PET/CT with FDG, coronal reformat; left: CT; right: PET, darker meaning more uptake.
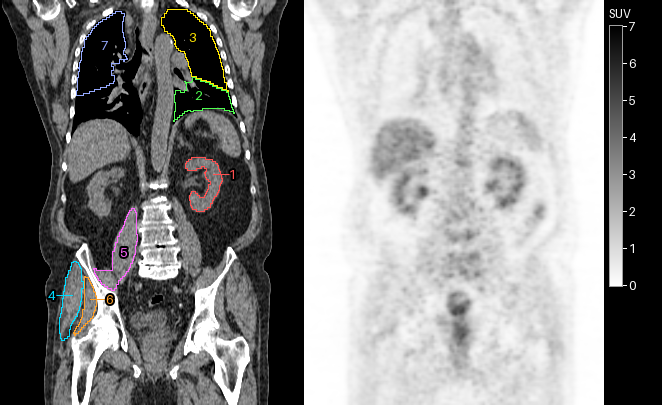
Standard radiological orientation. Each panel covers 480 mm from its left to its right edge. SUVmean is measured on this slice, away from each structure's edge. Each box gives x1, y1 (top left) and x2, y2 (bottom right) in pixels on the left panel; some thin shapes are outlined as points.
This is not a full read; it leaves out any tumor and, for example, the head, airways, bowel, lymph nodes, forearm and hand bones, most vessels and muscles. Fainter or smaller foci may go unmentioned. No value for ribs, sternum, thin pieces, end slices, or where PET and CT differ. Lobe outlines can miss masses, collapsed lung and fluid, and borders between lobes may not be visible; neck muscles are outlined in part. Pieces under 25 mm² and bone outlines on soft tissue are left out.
The plane lies in the back part of the trunk.
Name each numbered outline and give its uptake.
1: left kidney, SUVmean about 3.0
2: left lower lobe, SUVmean about 0.7
3: left upper lobe, SUVmean about 0.6
4: right gluteus medius, SUVmean about 1.1
5: right iliopsoas, SUVmean about 1.3
6: right gluteus minimus, SUVmean about 1.0
7: right upper lobe, SUVmean about 0.5
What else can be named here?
Left adrenal gland: x1=178 y1=135 x2=190 y2=147
Right adrenal gland: x1=123 y1=152 x2=130 y2=158
Urinary bladder: x1=131 y1=313 x2=165 y2=327; peak SUV 5.0 in this picture
Right kidney: x1=86 y1=167 x2=123 y2=216; SUVmean about 2.9
Liver: x1=68 y1=120 x2=130 y2=183; SUVmean about 2.7
Right lower lobe: x1=72 y1=82 x2=141 y2=134; SUVmean about 0.7
Spleen: x1=184 y1=111 x2=240 y2=156; SUVmean about 1.7
Aorta: x1=150 y1=34 x2=173 y2=170; SUVmean about 2.0
Portal and splenic vein: x1=204 y1=135 x2=207 y2=138
Pulmonary artery: x1=170 y1=54 x2=186 y2=66; SUVmean about 1.9
Left gluteus medius: x1=225 y1=261 x2=254 y2=331; SUVmean about 1.1
Left gluteus minimus: x1=214 y1=287 x2=230 y2=333; SUVmean about 0.9
Left psoas: x1=172 y1=201 x2=199 y2=273; SUVmean about 1.3
Left iliopsoas: x1=196 y1=261 x2=224 y2=288; SUVmean about 0.8
Left ilium and acetabulum: outline 227,247 231,247 235,258 228,271 220,279 213,298 213,316 218,327 200,331 195,336 195,342 199,350 184,353 186,337 196,310 196,298 194,297 196,291 210,285 223,271 227,260; SUVmean about 1.0
Left inferior pubic (ischiopubic) ramus and ischium: x1=169 y1=366 x2=177 y2=378
Right ilium and acetabulum: outline 82,244 86,246 89,265 97,280 109,291 114,292 116,296 116,306 118,307 118,314 126,339 126,350 123,350 120,344 120,337 117,338 110,327 93,323 98,310 98,302 95,289 86,270 76,256; SUVmean about 1.0
Right inferior pubic (ischiopubic) ramus and ischium: x1=133 y1=364 x2=140 y2=376
Sacrum: x1=139 y1=264 x2=177 y2=278; SUVmean about 2.2
Right clavicle: x1=90 y1=0 x2=96 y2=1
Left femur: x1=194 y1=326 x2=248 y2=404; SUVmean about 0.7
Right femur: x1=71 y1=322 x2=118 y2=404; SUVmean about 0.7
Left humerus: x1=227 y1=0 x2=256 y2=16; SUVmean about 0.6
Right humerus: x1=33 y1=0 x2=59 y2=20; SUVmean about 0.6
Left scapula: x1=231 y1=13 x2=240 y2=20 and x1=214 y1=0 x2=219 y2=5
Right scapula: x1=66 y1=0 x2=74 y2=6
Vertebrae (parts of five levels): x1=142 y1=0 x2=152 y2=6 and x1=153 y1=197 x2=165 y2=200 and x1=142 y1=204 x2=171 y2=222 and x1=139 y1=227 x2=177 y2=245 and x1=141 y1=247 x2=179 y2=263; SUVmean about 2.3
Right ribs: x1=102 y1=9 x2=111 y2=16 and x1=86 y1=21 x2=94 y2=29 and x1=80 y1=36 x2=85 y2=44 and x1=75 y1=49 x2=79 y2=55 and x1=73 y1=62 x2=77 y2=70 and x1=71 y1=75 x2=75 y2=83 and x1=71 y1=88 x2=74 y2=98 and x1=70 y1=107 x2=73 y2=117 and x1=67 y1=133 x2=69 y2=141 and x1=62 y1=161 x2=64 y2=170 and x1=61 y1=195 x2=64 y2=201
Left ribs: x1=176 y1=0 x2=187 y2=6 and x1=197 y1=13 x2=206 y2=20 and x1=210 y1=24 x2=215 y2=33 and x1=216 y1=37 x2=221 y2=46 and x1=221 y1=51 x2=224 y2=59 and x1=225 y1=66 x2=228 y2=72 and x1=227 y1=79 x2=232 y2=89 and x1=232 y1=96 x2=236 y2=106 and x1=241 y1=122 x2=244 y2=132 and x1=246 y1=150 x2=249 y2=158 and x1=251 y1=186 x2=254 y2=192
Increased uptake in or close to the urinary bladder lies at x1=147 y1=306 x2=160 y2=314 and x1=153 y1=326 x2=160 y2=338; highest among them: peak SUV 5.1 in this picture. Increased uptake in or close to the left kidney lies at x1=197 y1=201 x2=201 y2=205; peak SUV 4.3 in this picture. On PET there is increased uptake at x1=115 y1=187 x2=121 y2=194, in or next to the right kidney (peak SUV 4.9 in this picture).